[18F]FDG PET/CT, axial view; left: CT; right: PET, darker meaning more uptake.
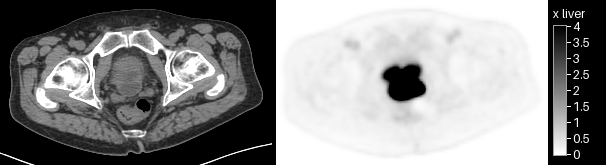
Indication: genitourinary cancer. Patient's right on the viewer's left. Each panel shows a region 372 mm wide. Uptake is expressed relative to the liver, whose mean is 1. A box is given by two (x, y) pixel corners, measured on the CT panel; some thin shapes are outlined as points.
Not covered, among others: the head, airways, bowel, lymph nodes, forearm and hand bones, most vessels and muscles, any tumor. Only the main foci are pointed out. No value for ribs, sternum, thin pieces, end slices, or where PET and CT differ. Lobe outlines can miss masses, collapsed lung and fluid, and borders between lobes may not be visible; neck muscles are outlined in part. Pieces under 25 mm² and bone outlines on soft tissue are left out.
Pelvis.
Anatomy and uptake:
Urinary bladder: (114, 55)-(142, 95); peak over 4 x liver, where the scale ends
Left femoral artery: (178, 29)-(183, 35)
Right femoral artery: (68, 39)-(75, 46)
Left femoral vein: (169, 33)-(178, 41)
Right femoral vein: (75, 40)-(85, 48)
Left gluteus maximus: outline (238, 85) (242, 85) (244, 90) (242, 99) (224, 111) (164, 137) (155, 139) (150, 136) (154, 128) (170, 114) (220, 100); mean uptake 0.2 times the liver's
Right gluteus maximus: outline (29, 103) (47, 114) (96, 119) (117, 131) (119, 140) (109, 141) (68, 132) (36, 121) (25, 110) (25, 106); mean uptake 0.2 times the liver's
Right gluteus medius: (27, 82)-(38, 102)
Left iliopsoas: (188, 34)-(212, 55); mean uptake 0.2 times the liver's
Right iliopsoas: (47, 46)-(67, 60); mean uptake 0.2 times the liver's
Left hip bone: outline (144, 29) (165, 48) (175, 50) (169, 62) (169, 68) (174, 70) (179, 78) (192, 85) (190, 89) (165, 105) (163, 101) (168, 89) (168, 81) (164, 50) (159, 49) (157, 53) (150, 54) (130, 45) (129, 36) (133, 32); mean uptake 0.5 times the liver's
Right hip bone: outline (115, 32) (125, 35) (125, 45) (107, 55) (100, 56) (97, 53) (92, 58) (92, 67) (95, 72) (94, 91) (101, 105) (98, 109) (69, 94) (71, 90) (80, 87) (85, 82) (87, 74) (88, 78) (90, 75) (87, 63) (82, 56) (90, 53) (105, 33); mean uptake 0.5 times the liver's
Coccyx or lowest sacrum: (122, 130)-(146, 136); mean uptake 0.3 times the liver's
Left femur: (173, 49)-(224, 95); mean uptake 0.2 times the liver's
Right femur: (36, 57)-(87, 108); mean uptake 0.2 times the liver's